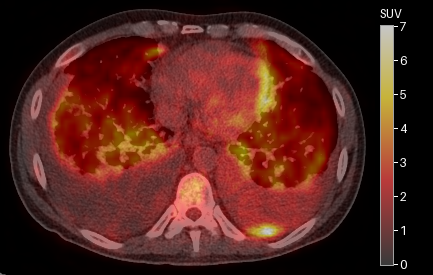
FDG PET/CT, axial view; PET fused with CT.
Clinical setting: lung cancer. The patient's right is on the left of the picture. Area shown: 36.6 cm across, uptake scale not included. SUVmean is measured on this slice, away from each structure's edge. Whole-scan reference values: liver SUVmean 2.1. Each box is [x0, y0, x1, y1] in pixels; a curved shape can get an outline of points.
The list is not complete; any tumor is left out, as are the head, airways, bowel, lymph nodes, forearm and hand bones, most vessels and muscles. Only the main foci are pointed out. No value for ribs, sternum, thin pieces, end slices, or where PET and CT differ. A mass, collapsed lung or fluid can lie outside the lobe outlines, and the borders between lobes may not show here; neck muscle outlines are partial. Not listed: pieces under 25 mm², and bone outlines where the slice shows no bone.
The slice passes through the chest.
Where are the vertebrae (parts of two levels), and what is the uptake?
At [165, 173, 216, 236] and [191, 231, 199, 250]; mean SUV 3.0.
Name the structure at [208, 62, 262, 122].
Left ventricle, mean SUV 2.2, similar to the liver.
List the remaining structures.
Left ribs: [288, 40, 313, 65] and [333, 89, 344, 116] and [337, 149, 346, 182] and outline 216,206 241,233 242,238 239,240 227,235 222,230 213,214 and outline 311,220 313,222 309,230 305,231 299,238 281,247 268,245 283,240 291,232
Right paraspinal muscles: [148, 232, 190, 251]; mean SUV 0.8
IVC: [157, 106, 186, 128]
Aorta: [193, 146, 218, 171]; mean SUV 1.7, below the liver
Heart muscle: outline 240,54 255,55 266,63 269,88 249,124 235,133 217,133 202,121 199,97 217,69; mean SUV 2.5, above the liver
Right ribs: [56, 45, 81, 67] and [31, 91, 41, 119] and [34, 155, 45, 190] and outline 172,205 176,211 175,215 168,221 160,234 147,238 146,234 and [82, 231, 121, 248]
Right ventricle: [168, 42, 239, 97]; mean SUV 1.7, below the liver
Right atrium: [151, 69, 190, 116]; mean SUV 1.6, below the liver
Left paraspinal muscles: [200, 232, 244, 254]; mean SUV 0.8
Sternum: [181, 25, 202, 33]
Focal uptake in the chest, left of the midline, at [251, 225, 279, 236]: peak above the display maximum of SUV 7. Focal uptake in the chest, left of the midline, at [232, 143, 248, 165]: SUV up to 5.2 here. There is a focus of increased uptake in the chest, right of the midline (SUV up to 4.8 here), at [151, 49, 159, 53]. Focal uptake in the chest, right of the midline, at [113, 130, 149, 151]: SUV up to 4.7 here. There is a focus of increased uptake in the chest, right of the midline (SUV up to 4.3 here), at [156, 141, 162, 150].